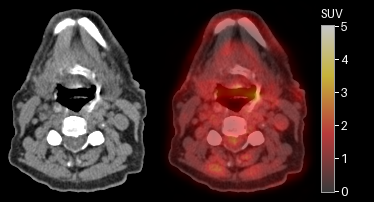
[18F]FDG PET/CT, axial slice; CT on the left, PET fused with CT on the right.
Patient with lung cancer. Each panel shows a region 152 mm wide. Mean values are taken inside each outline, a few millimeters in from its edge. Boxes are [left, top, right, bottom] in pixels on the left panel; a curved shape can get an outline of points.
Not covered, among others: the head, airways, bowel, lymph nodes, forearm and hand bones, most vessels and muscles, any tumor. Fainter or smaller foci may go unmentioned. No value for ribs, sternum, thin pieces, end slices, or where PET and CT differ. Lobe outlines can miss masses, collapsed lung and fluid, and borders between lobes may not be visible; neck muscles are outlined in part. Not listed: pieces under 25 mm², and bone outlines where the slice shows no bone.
Level of the middle cervical spine.
| Structure | Location |
|---|---|
| cervical vertebrae (parts of two levels) | [65, 116, 84, 135] and [48, 130, 61, 143] and [88, 132, 102, 141] and [52, 141, 59, 144] and [91, 142, 101, 144] |